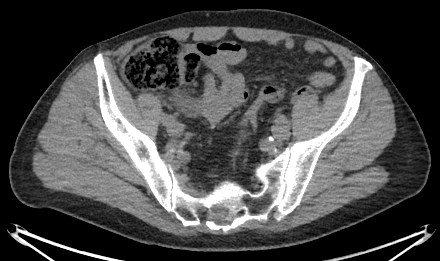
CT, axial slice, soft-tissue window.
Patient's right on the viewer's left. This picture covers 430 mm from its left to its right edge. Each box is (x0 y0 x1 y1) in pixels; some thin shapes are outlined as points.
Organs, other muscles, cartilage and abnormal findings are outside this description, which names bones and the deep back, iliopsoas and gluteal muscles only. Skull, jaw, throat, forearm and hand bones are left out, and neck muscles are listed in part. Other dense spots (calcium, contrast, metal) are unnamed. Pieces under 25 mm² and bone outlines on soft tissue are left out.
Pelvis.
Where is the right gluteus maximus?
Outline 40,152 72,159 127,184 169,213 179,231 167,231 106,202 49,184 36,167 36,156.
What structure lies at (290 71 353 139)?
Left iliopsoas.
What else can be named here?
Right gluteus minimus: outline 87,69 93,74 99,113 121,145 122,155 99,136 85,116 83,76
Sacrum: (172 151 289 230)
Left ilium: outline 356,57 371,66 362,80 356,112 348,125 321,149 298,204 278,219 276,215 284,195 291,148 317,137 339,119 353,90
Left gluteus medius: outline 375,84 384,91 390,105 392,125 388,139 366,162 312,191 311,182 318,168 367,117
Right iliopsoas: (109 72 160 134)
Right gluteus medius: outline 74,77 81,82 82,121 103,146 137,174 136,178 123,176 95,162 55,154 46,148 43,139 45,125 64,86
Left gluteus maximus: outline 373,168 385,174 385,180 377,188 307,222 282,226 312,200
Right ilium: outline 99,54 118,111 152,141 167,172 171,185 169,202 165,205 156,198 145,176 104,121 94,63
Left gluteus minimus: outline 367,85 371,88 371,102 366,117 355,129 332,144 354,120